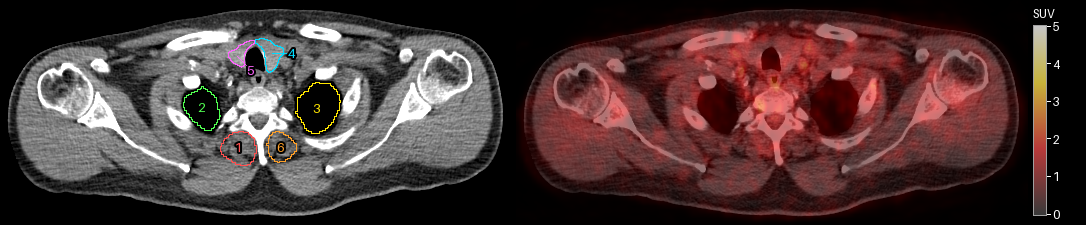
[18F]FDG PET/CT, axial slice; left: CT; right: fused PET/CT.
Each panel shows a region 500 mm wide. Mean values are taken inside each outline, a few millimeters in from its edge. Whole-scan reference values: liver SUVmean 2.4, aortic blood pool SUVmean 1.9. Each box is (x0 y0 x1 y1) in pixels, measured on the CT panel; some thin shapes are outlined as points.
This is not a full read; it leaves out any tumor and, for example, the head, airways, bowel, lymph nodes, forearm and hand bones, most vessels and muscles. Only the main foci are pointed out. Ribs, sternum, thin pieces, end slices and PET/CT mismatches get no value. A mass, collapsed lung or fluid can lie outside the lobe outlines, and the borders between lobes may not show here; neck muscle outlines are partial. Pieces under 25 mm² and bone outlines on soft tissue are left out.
The slice passes through the thoracic inlet.
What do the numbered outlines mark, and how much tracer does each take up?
1: right deep back muscles, SUVmean about 1.0
2: right upper lobe, SUVmean about 0.7, well below the liver
3: left upper lobe, SUVmean about 0.7, well below the liver
4: left thyroid lobe, SUVmean about 1.4, below the liver
5: right thyroid lobe, SUVmean about 1.1, below the liver
6: left deep back muscles, SUVmean about 0.8
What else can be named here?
Left clavicle: (300 25 340 41); SUVmean about 0.8
Right clavicle: (167 31 234 50); SUVmean about 1.2
Left humerus: (416 50 471 103); SUVmean about 0.9
Right humerus: (37 63 93 116); SUVmean about 0.7
Left scapula: outline 411,83 430,104 428,111 418,119 397,124 380,145 359,159 328,172 327,165 342,165 384,138 and (400 49 412 61); SUVmean about 1.4
Right scapula: outline 95,92 110,105 119,127 131,141 162,158 183,163 188,169 185,171 143,152 111,128 90,127 80,121 79,117 90,107 and (91 59 108 71); SUVmean about 1.3
Vertebrae (parts of two levels): (238 86 276 111) and outline 243,114 258,131 268,123 272,114 287,124 286,128 273,128 262,140 264,164 260,162 255,137 244,128 229,129; SUVmean about 1.6
Right ribs: (183 77 199 88) and (222 105 238 121) and (167 109 191 128)
Left ribs: (315 68 336 79) and (341 80 359 114) and (280 108 292 118) and outline 351,129 353,130 344,141 328,148 317,147 306,141 328,140 329,138 339,137